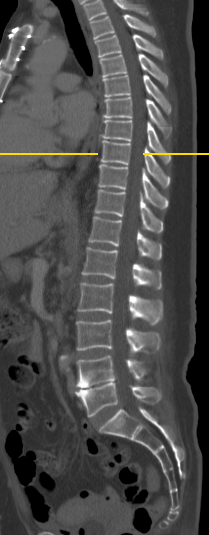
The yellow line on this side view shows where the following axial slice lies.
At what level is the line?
Level: T9.
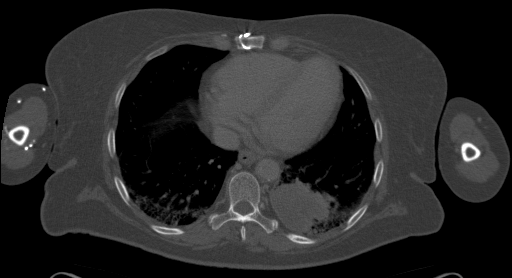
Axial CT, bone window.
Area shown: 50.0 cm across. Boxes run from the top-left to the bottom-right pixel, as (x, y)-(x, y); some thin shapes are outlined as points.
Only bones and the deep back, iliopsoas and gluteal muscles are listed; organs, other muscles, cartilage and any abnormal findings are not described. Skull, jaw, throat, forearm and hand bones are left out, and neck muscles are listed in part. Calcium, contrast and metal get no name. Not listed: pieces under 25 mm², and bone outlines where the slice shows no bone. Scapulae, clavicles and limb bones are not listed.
The part of T8 is at (240, 226)-(245, 239). The T9 vertebra is at outline (240, 172) (253, 175) (259, 184) (257, 209) (273, 224) (270, 233) (254, 220) (231, 219) (216, 229) (212, 228) (212, 218) (227, 212) (231, 206) (229, 183). Left rib 5 at (349, 69)-(371, 99). The left rib 6 is at (375, 120)-(382, 142). Left rib 7 at (374, 161)-(382, 188). Left rib 8 at (343, 206)-(365, 231). Left rib 9 at (286, 234)-(313, 243) and (271, 220)-(278, 230). Right rib 5 at (146, 47)-(165, 60). Right rib 6: (115, 84)-(125, 106). The right rib 7 is at (107, 130)-(114, 157). Right rib 8: (115, 178)-(130, 205). Right rib 9 at (152, 226)-(186, 234). Sternum at (236, 33)-(263, 49). Left paraspinal muscles at (248, 226)-(285, 250). Right paraspinal muscles: (192, 223)-(237, 242).